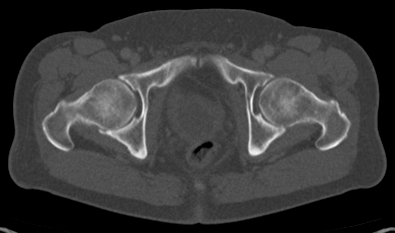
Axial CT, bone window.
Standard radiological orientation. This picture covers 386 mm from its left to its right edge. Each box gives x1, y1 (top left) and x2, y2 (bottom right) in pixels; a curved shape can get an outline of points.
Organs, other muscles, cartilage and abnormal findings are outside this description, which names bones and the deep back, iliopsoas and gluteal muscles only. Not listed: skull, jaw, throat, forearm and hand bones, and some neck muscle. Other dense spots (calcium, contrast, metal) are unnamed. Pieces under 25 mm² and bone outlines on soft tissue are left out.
Pelvis.
Structures:
- Left acetabulum, superior pubic ramus and ischium: outline 209,55 224,56 245,69 271,73 268,85 265,83 255,89 252,106 256,112 285,127 285,131 261,154 250,155 247,148 249,121 244,90 235,83 225,82 208,60 199,62
- Right acetabulum, ischium and pubic bone: outline 187,55 194,58 194,65 179,72 168,85 159,86 149,93 144,124 146,157 135,157 115,138 101,132 105,127 131,121 141,111 141,96 118,80 119,76 151,70 169,59
- Left femur: x1=258 y1=77 x2=350 y2=150
- Right femur: x1=42 y1=78 x2=136 y2=151
- Left gluteus maximus: x1=215 y1=147 x2=352 y2=202
- Right gluteus maximus: x1=44 y1=150 x2=180 y2=205
- Left iliopsoas: x1=273 y1=50 x2=318 y2=89
- Right iliopsoas: x1=87 y1=52 x2=118 y2=71